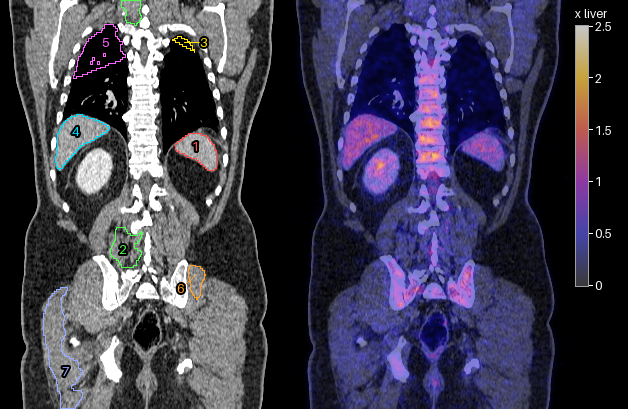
FDG PET/CT, coronal reformat; left: CT; right: fused PET/CT.
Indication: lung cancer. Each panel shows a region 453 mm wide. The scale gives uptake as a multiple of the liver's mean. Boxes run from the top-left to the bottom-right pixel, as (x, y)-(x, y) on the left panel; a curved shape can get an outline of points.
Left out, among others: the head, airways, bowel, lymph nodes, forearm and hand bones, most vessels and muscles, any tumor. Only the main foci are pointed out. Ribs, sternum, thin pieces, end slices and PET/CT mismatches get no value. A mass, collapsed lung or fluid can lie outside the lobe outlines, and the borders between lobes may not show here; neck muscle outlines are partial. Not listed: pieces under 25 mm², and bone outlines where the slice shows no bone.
The plane lies in the back part of the trunk.
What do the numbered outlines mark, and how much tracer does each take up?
1: spleen, about 0.8 x liver
2: right paraspinal muscles, about 0.3 x liver
3: upper lobe of the left lung
4: liver, here 1.0 times the whole liver's mean
5: upper lobe of the right lung, about 0.3 x liver
6: left gluteus medius, about 0.2 x liver
7: right gluteus maximus, about 0.3 x liver
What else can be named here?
Right kidney: (76, 148)-(111, 192); about 0.9 x liver
Lower lobe of the left lung: (160, 41)-(217, 151); about 0.3 x liver
Lower lobe of the right lung: (63, 58)-(127, 136); about 0.3 x liver
Left paraspinal muscles: (151, 204)-(188, 271) and (149, 0)-(167, 33); about 0.3 x liver
Left gluteus maximus: (189, 280)-(245, 408); about 0.2 x liver
Right gluteus medius: (70, 259)-(101, 314); about 0.3 x liver
Left iliac bone: (170, 259)-(186, 307); about 0.9 x liver
Left ischium: (177, 358)-(191, 372)
Right iliac bone: (93, 255)-(117, 309); about 0.8 x liver
Right ischium: (100, 336)-(120, 382); about 0.7 x liver
Sacrum: outline (121, 272) (129, 274) (132, 280) (137, 277) (137, 274) (140, 275) (132, 283) (128, 294) (119, 305) (116, 299) (116, 289) (120, 289) (123, 284) and (135, 281)-(158, 297) and (160, 278)-(174, 303) and (151, 274)-(156, 280); about 0.8 x liver
Right femur: (71, 338)-(77, 346)
Left scapula: outline (221, 0) (223, 2) (223, 25) (226, 44) (225, 59) (220, 72) (218, 64) (224, 48) (223, 28) (220, 15) (206, 8) (214, 6); about 0.3 x liver
Right scapula: outline (54, 0) (76, 0) (76, 3) (71, 7) (67, 7) (61, 15) (57, 48) (52, 62) (53, 76) (56, 79) (56, 83) (55, 87) (52, 87) (49, 76) (49, 60) (52, 39) (56, 33) (60, 14) (60, 4); about 0.4 x liver
Vertebrae (parts of 17 levels): (142, 6)-(148, 14) and (140, 17)-(148, 27) and (125, 24)-(152, 40) and (159, 24)-(165, 33) and (147, 38)-(161, 50) and (131, 39)-(139, 48) and (145, 51)-(153, 68) and (132, 53)-(141, 68) and (130, 69)-(152, 83) and (132, 86)-(153, 98) and (132, 101)-(155, 113) and (127, 116)-(155, 128) and (129, 131)-(156, 143) and (129, 146)-(158, 162) and (129, 163)-(157, 177) and (133, 184)-(140, 196) and (149, 184)-(166, 209) and (137, 199)-(141, 209) and (121, 201)-(136, 211) and (156, 201)-(160, 209) and (135, 210)-(150, 226) and (131, 221)-(136, 232) and (145, 233)-(148, 249) and (144, 251)-(150, 264) and (142, 265)-(155, 273) and (128, 270)-(134, 275); about 1.1 x liver
Right ribs: (118, 23)-(124, 31) and (82, 28)-(90, 37) and (123, 36)-(128, 44) and (74, 43)-(79, 52) and (127, 49)-(133, 61) and (69, 60)-(73, 68) and (129, 64)-(131, 72) and (64, 77)-(70, 85) and (127, 77)-(129, 83) and (60, 94)-(66, 104) and (57, 113)-(61, 123) and (51, 137)-(55, 149) and (50, 169)-(54, 179) and (63, 203)-(67, 211)
Left ribs: (170, 24)-(194, 35) and (162, 38)-(168, 46) and (198, 41)-(206, 52) and (154, 51)-(162, 61) and (204, 58)-(209, 67) and (152, 66)-(156, 76) and (208, 73)-(214, 82) and (154, 79)-(157, 87) and (212, 90)-(218, 98) and (217, 107)-(222, 119) and (221, 128)-(225, 136) and (223, 154)-(226, 164) and (158, 167)-(161, 175) and (215, 186)-(220, 194) and (206, 199)-(211, 203)